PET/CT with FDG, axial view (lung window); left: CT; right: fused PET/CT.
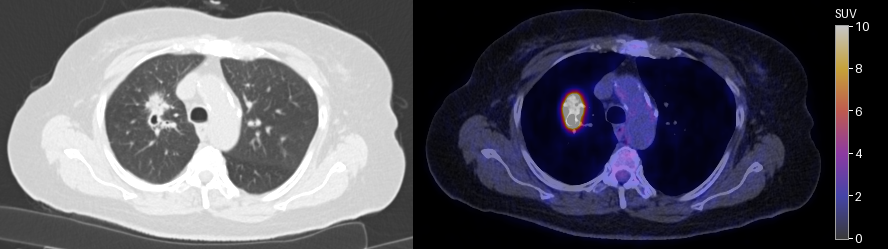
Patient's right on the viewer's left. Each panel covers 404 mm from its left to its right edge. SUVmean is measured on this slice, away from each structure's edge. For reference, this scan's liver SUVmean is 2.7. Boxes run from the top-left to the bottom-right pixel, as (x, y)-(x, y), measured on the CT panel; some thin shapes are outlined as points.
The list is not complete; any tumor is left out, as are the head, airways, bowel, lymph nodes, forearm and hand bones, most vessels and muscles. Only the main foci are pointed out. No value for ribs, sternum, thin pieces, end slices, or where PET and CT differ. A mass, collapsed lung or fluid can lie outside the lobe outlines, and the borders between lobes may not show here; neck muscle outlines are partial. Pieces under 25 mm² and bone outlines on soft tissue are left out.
Chest.
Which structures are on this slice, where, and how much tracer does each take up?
Left lower lobe (222, 151)-(295, 193): SUVmean 0.5, well below the liver. Left upper lobe, (220, 57)-(318, 169), SUVmean 0.5, well below the liver. Right upper lobe, (105, 54)-(204, 182), SUVmean 0.6, well below the liver. The aorta is at (200, 76)-(239, 149), SUVmean 2.0, below the liver. Left deep back muscles (210, 191)-(233, 209): SUVmean 1.0. Right deep back muscles (171, 188)-(199, 207): SUVmean 0.8. Left scapula: outline (338, 162) (344, 165) (344, 169) (333, 172) (320, 188) (309, 194) (293, 198) (283, 209) (276, 207) (277, 204) (293, 196) (318, 187) (330, 169). The right scapula is at outline (66, 149) (77, 150) (99, 179) (122, 188) (134, 196) (125, 198) (118, 188) (98, 181) (80, 159) (69, 157) (65, 153). The sternum is at (202, 40)-(235, 56). Vertebrae (parts of two levels): (193, 146)-(221, 170) and (188, 170)-(199, 184) and (208, 171)-(232, 198) and (186, 180)-(196, 184) and (177, 183)-(187, 190) and (202, 186)-(209, 207). Right ribs at (136, 46)-(173, 65) and (97, 96)-(105, 125) and outline (106, 151) (129, 176) (150, 185) (174, 181) (187, 171) (189, 165) (191, 171) (173, 190) (143, 190) (129, 184) (116, 172). Left ribs at (262, 52)-(279, 59) and (308, 79)-(321, 95) and (319, 106)-(326, 129) and outline (310, 153) (306, 169) (302, 171) (289, 189) (275, 198) (263, 199) (284, 185) (296, 173) and (220, 167)-(239, 196).
Focal uptake in the right lung field, in or next to the right upper lobe, at (143, 90)-(170, 132): peak above SUV 10, the top of the scale.